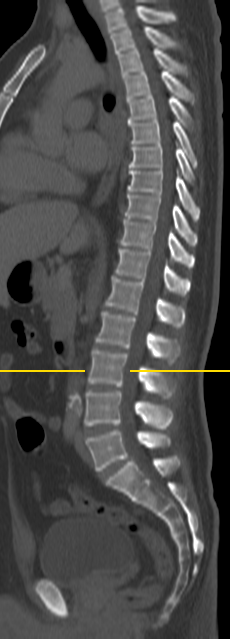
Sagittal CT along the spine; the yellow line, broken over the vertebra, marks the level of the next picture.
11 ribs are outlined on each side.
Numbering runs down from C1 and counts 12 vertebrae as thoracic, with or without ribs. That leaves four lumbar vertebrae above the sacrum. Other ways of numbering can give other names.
The slice is at L2.
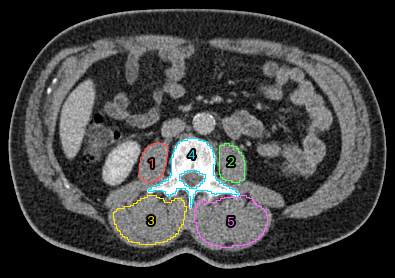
Transverse CT slice, soft-tissue window.
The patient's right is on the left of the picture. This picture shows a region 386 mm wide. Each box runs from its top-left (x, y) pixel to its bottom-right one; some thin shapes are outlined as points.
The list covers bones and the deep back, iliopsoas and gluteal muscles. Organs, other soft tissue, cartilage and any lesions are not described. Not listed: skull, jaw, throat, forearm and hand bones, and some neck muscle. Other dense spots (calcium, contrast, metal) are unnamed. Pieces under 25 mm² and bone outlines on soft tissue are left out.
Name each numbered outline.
1: right psoas
2: left psoas
3: right deep back muscles
4: L2 vertebra
5: left deep back muscles